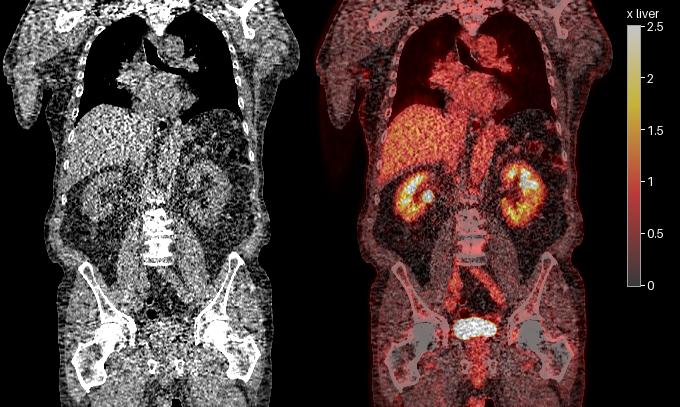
FDG PET/CT, coronal slice; CT on the left, PET fused with CT on the right.
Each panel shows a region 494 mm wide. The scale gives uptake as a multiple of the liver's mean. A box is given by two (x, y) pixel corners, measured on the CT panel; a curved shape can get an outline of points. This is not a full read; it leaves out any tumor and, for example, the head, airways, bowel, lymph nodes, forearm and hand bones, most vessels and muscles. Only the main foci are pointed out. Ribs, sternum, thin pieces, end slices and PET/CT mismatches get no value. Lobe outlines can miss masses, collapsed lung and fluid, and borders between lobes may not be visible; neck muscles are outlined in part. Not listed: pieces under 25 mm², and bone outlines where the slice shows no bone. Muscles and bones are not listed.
The plane lies in the middle of the trunk.
Left adrenal gland: (182, 155)-(190, 167). Urinary bladder, (143, 322)-(180, 339), peak above 2.5 times the liver's mean, the top of the scale. The left kidney is at (186, 161)-(230, 226), mean uptake 1.6 times the liver's. Right kidney, (81, 173)-(120, 222), mean uptake 1.9 times the liver's. Liver, (65, 105)-(139, 189), here 1.0 times the whole liver's mean. The left lower lobe is at (182, 88)-(240, 123), mean uptake 0.2 times the liver's. Right lower lobe, outline (102, 91) (117, 95) (125, 94) (129, 101) (127, 107) (97, 104) (82, 115) (75, 125) (82, 95), mean uptake 0.4 times the liver's. The right middle lobe is at (82, 75)-(125, 94), mean uptake 0.2 times the liver's. Left upper lobe (166, 13)-(234, 91): mean uptake 0.2 times the liver's. The right upper lobe is at (84, 18)-(145, 78), mean uptake 0.2 times the liver's. The pancreas is at (199, 148)-(207, 154). Spleen: (232, 123)-(235, 128). Stomach (184, 127)-(196, 141): mean uptake 0.8 times the liver's. The left atrium is at (139, 73)-(179, 109), mean uptake 0.9 times the liver's. Right atrium: (136, 102)-(149, 113). The aorta is at (156, 122)-(181, 183) and (164, 38)-(182, 58), mean uptake 0.9 times the liver's. Right iliac artery at (135, 280)-(140, 290) and (132, 294)-(137, 304). The left iliac vein is at outline (158, 266) (165, 266) (177, 275) (192, 299) (190, 306) (186, 305) (181, 291) (166, 277) (158, 273), mean uptake 0.9 times the liver's. Right iliac vein at (139, 264)-(145, 283) and (134, 299)-(142, 311). Inferior vena cava, (130, 111)-(154, 172), mean uptake 0.9 times the liver's. Portal and splenic vein: (196, 146)-(199, 148). Pulmonary artery (132, 64)-(148, 75) and (172, 57)-(193, 66): mean uptake 0.9 times the liver's.
Increased uptake in or close to the left kidney lies at (195, 170)-(201, 176), (196, 211)-(198, 213) and (207, 170)-(224, 191); brightest of these: peak above 2.5 times the liver's mean, the top of the scale. On PET there is increased uptake at (88, 198)-(97, 204), (90, 176)-(108, 194) and (109, 190)-(119, 201), in or next to the right kidney (highest among them: peak above 2.5 times the liver's mean, the top of the scale).